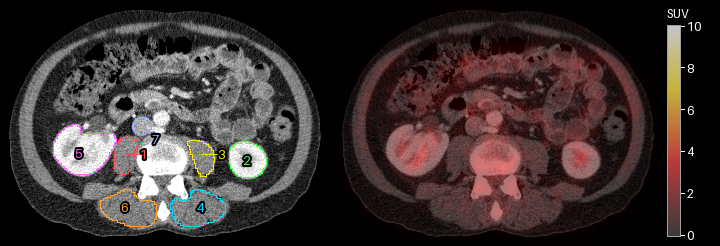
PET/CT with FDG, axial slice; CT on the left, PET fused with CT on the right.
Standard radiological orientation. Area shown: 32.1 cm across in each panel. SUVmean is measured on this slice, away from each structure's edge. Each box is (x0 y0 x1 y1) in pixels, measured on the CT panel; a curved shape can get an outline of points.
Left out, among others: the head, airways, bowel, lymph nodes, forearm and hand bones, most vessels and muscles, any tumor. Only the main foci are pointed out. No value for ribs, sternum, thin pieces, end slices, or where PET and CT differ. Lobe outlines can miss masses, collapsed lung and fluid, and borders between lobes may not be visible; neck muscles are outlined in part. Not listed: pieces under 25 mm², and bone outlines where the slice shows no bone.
Abdomen.
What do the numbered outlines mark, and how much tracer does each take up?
1: right psoas, SUVmean 0.7
2: left kidney, SUVmean 1.9
3: left psoas, SUVmean 0.8
4: left deep back muscles, SUVmean 0.8
5: right kidney, SUVmean 1.9
6: right deep back muscles, SUVmean 0.8
7: inferior vena cava, SUVmean 1.4
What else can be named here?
Pancreas: (141 90 154 97)
Aorta: (154 110 169 126)
Vertebrae (parts of two levels): (137 141 186 199) and (146 184 157 194) and (169 184 179 194) and (158 203 168 217)